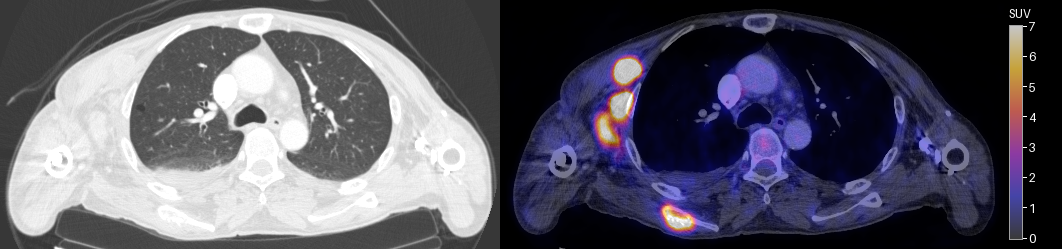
PET/CT with FDG, axial slice (lung window); CT on the left, PET fused with CT on the right.
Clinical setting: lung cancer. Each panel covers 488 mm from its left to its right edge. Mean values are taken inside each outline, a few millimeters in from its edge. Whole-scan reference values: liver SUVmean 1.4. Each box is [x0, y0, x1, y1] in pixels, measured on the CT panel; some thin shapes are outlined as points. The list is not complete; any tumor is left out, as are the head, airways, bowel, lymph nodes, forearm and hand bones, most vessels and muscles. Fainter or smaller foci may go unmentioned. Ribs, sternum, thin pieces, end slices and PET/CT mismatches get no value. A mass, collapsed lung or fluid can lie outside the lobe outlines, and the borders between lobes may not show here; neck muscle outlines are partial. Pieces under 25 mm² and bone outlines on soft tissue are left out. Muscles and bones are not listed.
Thoracic level.
Lower lobe of the left lung, [286, 152, 364, 181], mean SUV 0.4, well below the liver. Lower lobe of the right lung at outline 242,135 238,152 228,163 215,166 193,180 177,177 181,176 178,174 155,175 148,168 199,153 222,155. Upper lobe of the left lung [263, 30, 391, 172]: mean SUV 0.3, well below the liver. Upper lobe of the right lung, [129, 25, 259, 166], mean SUV 0.3, well below the liver. Aorta, [232, 55, 273, 94] and [280, 119, 307, 149], mean SUV 1.4, similar to the liver.
Increased uptake in the chest, right of the midline, next to the upper lobe of the right lung covers [90, 55, 139, 148] (peak above the display maximum of SUV 7). A focus of increased uptake lies in the chest, right of the midline, at [156, 201, 192, 231]; peak above the display maximum of SUV 7.